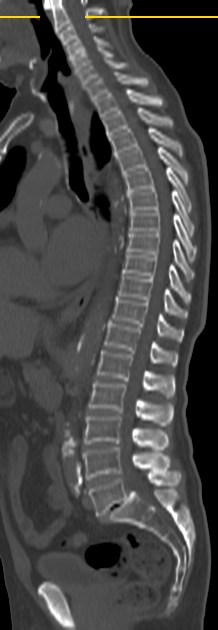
The yellow line on this side view shows where the following axial slice lies.
The line runs through the body of C2.
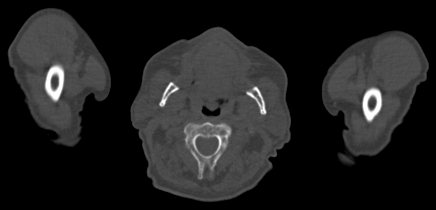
CT, axial slice, bone window.
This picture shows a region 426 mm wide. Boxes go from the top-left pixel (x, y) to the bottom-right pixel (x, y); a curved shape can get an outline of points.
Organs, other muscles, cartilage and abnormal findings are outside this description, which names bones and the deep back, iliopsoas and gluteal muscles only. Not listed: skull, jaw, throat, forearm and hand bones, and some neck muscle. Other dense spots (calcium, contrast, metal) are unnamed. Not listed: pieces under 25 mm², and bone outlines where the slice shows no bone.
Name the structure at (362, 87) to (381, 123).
Left humerus.
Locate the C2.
At (183, 123) to (230, 179).
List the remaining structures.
Right humerus: (44, 64) to (64, 102)